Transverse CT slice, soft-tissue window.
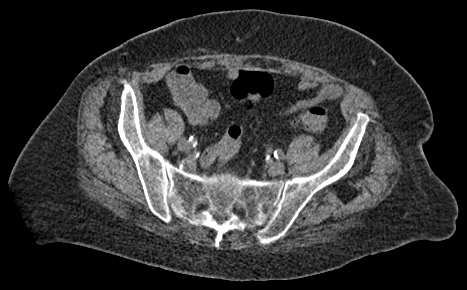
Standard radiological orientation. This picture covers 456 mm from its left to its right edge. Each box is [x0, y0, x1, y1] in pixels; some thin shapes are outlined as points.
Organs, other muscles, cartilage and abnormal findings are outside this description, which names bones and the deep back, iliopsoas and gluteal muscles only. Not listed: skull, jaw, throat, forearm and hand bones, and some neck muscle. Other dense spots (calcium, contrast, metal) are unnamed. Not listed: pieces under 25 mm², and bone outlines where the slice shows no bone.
Pelvis.
Anatomy:
- Left ilium: outline 358,112 366,114 369,119 348,170 316,190 282,236 268,242 259,241 258,231 269,224 287,180 311,176 325,168 355,124
- Right ilium: [118, 80, 169, 222]
- Sacrum: [167, 166, 282, 245]
- Left deep back muscles: [227, 233, 251, 250]
- Right deep back muscles: [183, 225, 211, 245]
- Left gluteus maximus: [286, 220, 359, 247]
- Right gluteus maximus: outline 79,171 91,174 136,213 155,220 160,232 135,224 87,195 79,185 76,176
- Left gluteus medius: outline 380,139 388,140 395,157 394,173 382,198 355,212 330,216 315,224 303,224 299,219 301,214 316,197 329,191 343,191 369,171
- Right gluteus medius: outline 98,86 103,91 98,109 101,135 112,153 131,169 137,179 140,195 135,198 101,178 87,165 81,153 82,100 90,89
- Left gluteus minimus: [341, 128, 375, 181]
- Right gluteus minimus: [104, 86, 128, 158]
- Left iliopsoas: outline 350,120 354,120 354,124 325,167 308,175 293,173 286,152 296,137 311,137 318,151 322,152 336,141
- Right iliopsoas: [135, 89, 182, 150]